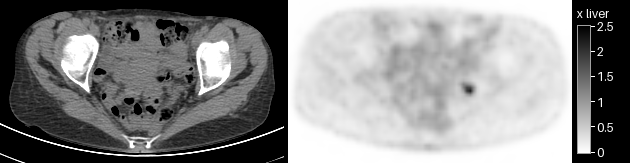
PET/CT with FDG, axial view; CT on the left, PET in inverted gray scale on the right.
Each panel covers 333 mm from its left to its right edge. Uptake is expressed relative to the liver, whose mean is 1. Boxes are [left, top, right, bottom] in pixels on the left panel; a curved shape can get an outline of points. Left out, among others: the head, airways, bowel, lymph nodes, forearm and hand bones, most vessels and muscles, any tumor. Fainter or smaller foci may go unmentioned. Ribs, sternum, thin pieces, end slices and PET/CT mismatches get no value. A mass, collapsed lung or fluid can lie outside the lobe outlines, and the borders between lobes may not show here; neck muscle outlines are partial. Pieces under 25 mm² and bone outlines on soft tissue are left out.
Pelvis.
On this slice:
- Left external iliac or femoral artery: [200, 26, 208, 34]
- Right external iliac or femoral artery: [83, 18, 89, 25]
- Left external iliac or femoral vein: [191, 32, 200, 46]
- Right external iliac or femoral vein: [89, 23, 98, 35]
- Left gluteus maximus: outline 254,82 255,86 247,97 232,110 182,131 169,132 175,119 195,106 236,87; mean uptake 0.3 times the liver's
- Right gluteus maximus: outline 40,78 76,94 102,112 115,125 119,136 115,137 68,114 44,89; mean uptake 0.3 times the liver's
- Left gluteus medius: [240, 36, 264, 84]; mean uptake 0.3 times the liver's
- Right gluteus medius: [25, 32, 47, 75]; mean uptake 0.4 times the liver's
- Left gluteus minimus: [230, 37, 246, 79]
- Right gluteus minimus: [42, 45, 62, 73]
- Left iliopsoas: [204, 24, 229, 41]; mean uptake 0.3 times the liver's
- Right iliopsoas: [63, 16, 88, 33]; mean uptake 0.4 times the liver's
- Left acetabulum: [196, 42, 230, 94]; mean uptake 0.4 times the liver's
- Right hip bone around the acetabulum: [62, 35, 97, 91]; mean uptake 0.5 times the liver's
- Coccyx or lowest sacrum: [123, 136, 157, 146]
- Left femur: [207, 51, 227, 71]
- Right femur: [62, 39, 87, 65]